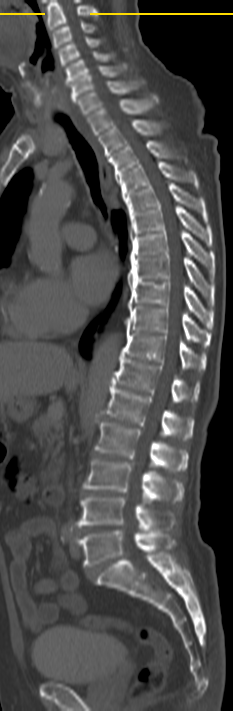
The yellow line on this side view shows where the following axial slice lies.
Level: C2.
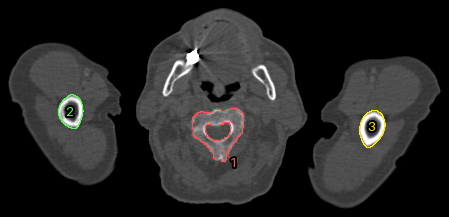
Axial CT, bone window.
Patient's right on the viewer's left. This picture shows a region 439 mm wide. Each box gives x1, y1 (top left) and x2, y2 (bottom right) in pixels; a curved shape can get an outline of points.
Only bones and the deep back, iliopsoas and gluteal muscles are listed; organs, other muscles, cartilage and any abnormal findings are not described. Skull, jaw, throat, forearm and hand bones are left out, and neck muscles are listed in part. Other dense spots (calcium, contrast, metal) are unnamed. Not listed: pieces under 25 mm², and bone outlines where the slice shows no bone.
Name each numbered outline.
1: C2 vertebra
2: right humerus
3: left humerus